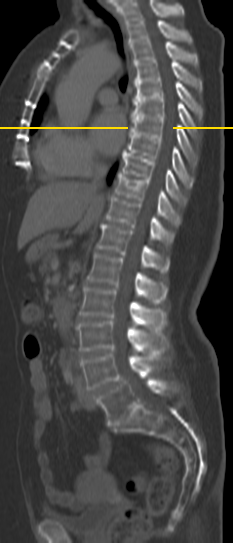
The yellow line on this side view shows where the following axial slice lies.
The line crosses the T7 vertebral body.
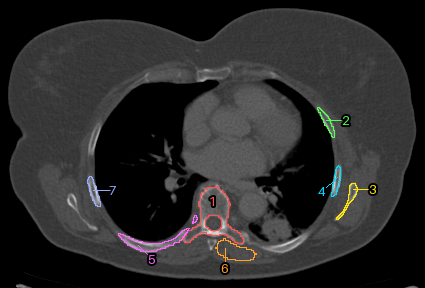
Axial CT, bone window.
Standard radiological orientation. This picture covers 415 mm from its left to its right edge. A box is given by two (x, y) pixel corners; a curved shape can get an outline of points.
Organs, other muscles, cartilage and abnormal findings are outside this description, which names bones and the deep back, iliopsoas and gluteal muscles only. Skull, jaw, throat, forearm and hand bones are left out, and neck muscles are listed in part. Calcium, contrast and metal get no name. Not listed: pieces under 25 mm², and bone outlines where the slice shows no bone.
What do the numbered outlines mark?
1: T7 vertebra
2: left 5th rib
3: left scapula
4: left 6th rib
5: right 7th rib
6: left deep back muscles
7: right 6th rib
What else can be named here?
Part of T6: (207, 238)-(216, 249)
Left 4th rib: (271, 72)-(277, 77)
Left 7th rib: outline (240, 231) (245, 232) (255, 242) (271, 246) (294, 240) (304, 233) (309, 232) (309, 234) (294, 248) (277, 252) (248, 243) and (231, 217)-(235, 223)
Right 5th rib: (89, 122)-(100, 156)
Sternum: (194, 68)-(226, 81)
Right scapula: (67, 193)-(96, 229)
Right deep back muscles: (172, 238)-(206, 257)